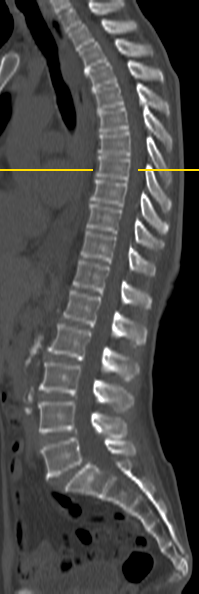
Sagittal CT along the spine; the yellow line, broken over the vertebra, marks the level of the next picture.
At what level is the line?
The line runs through the body of T8.
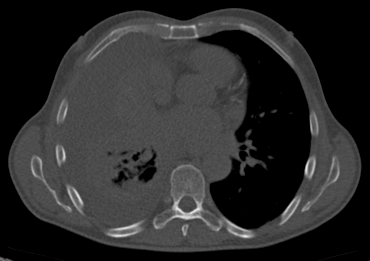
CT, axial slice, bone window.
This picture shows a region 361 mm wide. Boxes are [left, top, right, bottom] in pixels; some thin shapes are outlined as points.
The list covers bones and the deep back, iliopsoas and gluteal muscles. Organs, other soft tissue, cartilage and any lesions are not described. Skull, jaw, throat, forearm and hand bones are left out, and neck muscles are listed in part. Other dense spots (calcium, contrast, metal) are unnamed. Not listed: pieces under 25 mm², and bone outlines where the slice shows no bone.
Labeled structures:
- Part of T7: [182, 224, 187, 234]
- T8 vertebra: [153, 164, 219, 229]
- Left 4th rib: [249, 27, 293, 66]
- Left 5th rib: [310, 112, 318, 135]
- Left 6th rib: [305, 156, 315, 179]
- Left 7th rib: [279, 197, 300, 225]
- Left 8th rib: outline 218,214 236,226 250,230 253,236 242,237 229,232 220,223 217,217
- Right 4th rib: [85, 32, 117, 62]
- Right 5th rib: [57, 100, 67, 123]
- Right 6th rib: [56, 146, 66, 166]
- Right 7th rib: [68, 186, 82, 214]
- Right 8th rib: [107, 220, 145, 237] and [165, 197, 169, 203]
- Sternum: [167, 25, 199, 38]
- Left scapula: outline 334,157 339,164 337,179 323,190 308,209 303,211 302,208 305,204 319,193 325,183
- Right scapula: outline 33,156 40,158 46,182 58,199 71,208 70,212 58,204 47,186 33,175 30,168
- Left deep back muscles: [190, 223, 224, 242]
- Right deep back muscles: [147, 221, 181, 240]